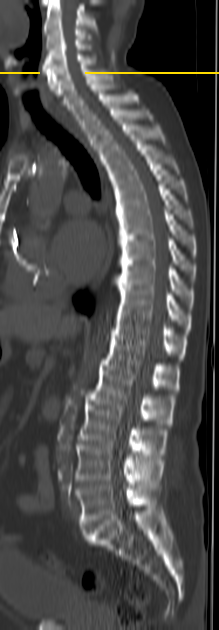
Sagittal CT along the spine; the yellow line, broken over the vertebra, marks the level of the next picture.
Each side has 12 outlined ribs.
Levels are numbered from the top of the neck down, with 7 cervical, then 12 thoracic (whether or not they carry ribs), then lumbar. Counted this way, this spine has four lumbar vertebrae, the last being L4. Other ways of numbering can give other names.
Level: C5.
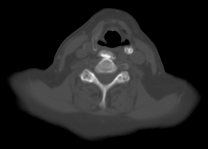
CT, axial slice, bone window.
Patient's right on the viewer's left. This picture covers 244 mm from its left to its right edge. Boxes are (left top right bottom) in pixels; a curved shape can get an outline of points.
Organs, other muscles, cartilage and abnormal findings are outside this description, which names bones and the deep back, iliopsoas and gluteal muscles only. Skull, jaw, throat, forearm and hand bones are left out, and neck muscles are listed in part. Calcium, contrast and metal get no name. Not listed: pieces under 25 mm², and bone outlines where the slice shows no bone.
On this slice:
- C5 vertebra: (96 50 116 72)
- Part of C6: outline 84,69 90,71 103,85 108,85 124,71 127,72 129,78 124,82 110,85 105,91 104,106 101,106 103,92 97,84 81,79 80,75
- Left deep back muscles (part): (112 95 125 108)
- Right deep back muscles (part): (77 94 92 106)